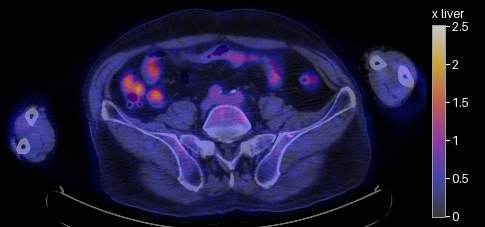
FDG PET/CT, axial view; fused image.
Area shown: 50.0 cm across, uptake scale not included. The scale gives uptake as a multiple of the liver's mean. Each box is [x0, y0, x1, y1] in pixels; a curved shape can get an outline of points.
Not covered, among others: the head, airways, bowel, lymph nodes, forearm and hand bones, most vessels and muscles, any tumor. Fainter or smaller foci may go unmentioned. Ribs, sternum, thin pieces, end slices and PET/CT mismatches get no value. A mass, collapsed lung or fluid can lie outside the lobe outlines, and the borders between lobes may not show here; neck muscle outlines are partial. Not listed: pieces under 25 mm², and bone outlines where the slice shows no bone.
The slice passes through the pelvis.
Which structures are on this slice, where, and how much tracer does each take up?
Anatomy and uptake:
Left common iliac artery: [230, 90, 243, 100]
Right common iliac artery: [209, 85, 221, 97]
Left common iliac vein: [214, 95, 239, 105]
Right common iliac vein: [200, 96, 212, 111]
Left deep back muscles: [236, 163, 254, 191]; mean uptake 0.3 times the liver's
Right deep back muscles: [204, 160, 226, 191]; mean uptake 0.2 times the liver's
Left gluteus maximus: [272, 156, 321, 196]; mean uptake 0.3 times the liver's
Right gluteus maximus: [139, 165, 183, 199]; mean uptake 0.3 times the liver's
Left gluteus medius: outline 348,111 351,112 351,118 334,140 291,164 284,163 285,155 293,144; mean uptake 0.3 times the liver's
Right gluteus medius: [108, 122, 175, 171]; mean uptake 0.4 times the liver's
Left iliopsoas: [259, 97, 331, 130]; mean uptake 0.4 times the liver's
Right iliopsoas: [132, 101, 195, 131]; mean uptake 0.4 times the liver's
Left ilium: outline 345,87 354,95 354,106 295,138 281,156 276,180 267,187 258,184 255,179 257,166 270,151 279,134 300,130 319,121 330,110 340,90; mean uptake 0.4 times the liver's
Right ilium: outline 106,100 137,125 151,132 174,135 198,165 202,185 194,191 179,181 175,155 161,140 134,127 105,119 102,116 102,103; mean uptake 0.5 times the liver's
Sacrum: outline 263,134 272,134 275,137 257,153 241,153 233,168 230,169 219,158 231,162 239,154 243,142 and [180, 135, 213, 155]; mean uptake 0.5 times the liver's
Vertebra: [203, 105, 250, 141]; mean uptake 0.7 times the liver's